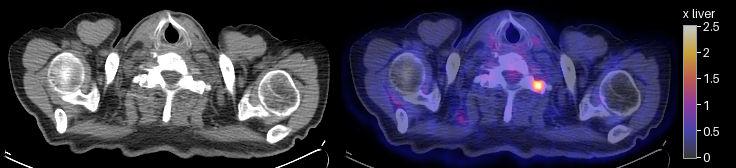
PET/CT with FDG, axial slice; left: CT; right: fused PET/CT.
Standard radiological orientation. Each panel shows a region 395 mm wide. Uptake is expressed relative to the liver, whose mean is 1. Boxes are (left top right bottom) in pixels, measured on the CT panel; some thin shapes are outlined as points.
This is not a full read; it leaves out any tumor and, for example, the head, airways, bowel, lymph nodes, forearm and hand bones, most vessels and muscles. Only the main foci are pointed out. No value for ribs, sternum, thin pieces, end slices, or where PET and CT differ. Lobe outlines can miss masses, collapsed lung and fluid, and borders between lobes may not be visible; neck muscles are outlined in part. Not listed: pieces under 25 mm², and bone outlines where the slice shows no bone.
The slice passes through the thoracic inlet.
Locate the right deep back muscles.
At (138 89 161 116).
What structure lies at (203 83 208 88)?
Left rib.
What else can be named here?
Vertebrae (parts of three levels): (152 52 179 61) and (140 60 186 87) and (140 75 152 87) and (179 77 191 85) and (186 79 203 93) and (163 91 172 121)
Right humerus: (47 52 84 97)
Right clavicle: (105 54 117 84)
Left humerus: (258 70 299 116)
Right scapula: (62 87 98 110) and (54 109 66 131)
Left deep back muscles: (172 93 193 120)
Right rib: (134 76 139 81)
Left clavicle: (220 56 234 93)
Left scapula: (238 94 269 119) and (268 124 289 141)